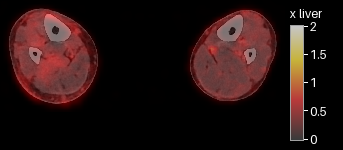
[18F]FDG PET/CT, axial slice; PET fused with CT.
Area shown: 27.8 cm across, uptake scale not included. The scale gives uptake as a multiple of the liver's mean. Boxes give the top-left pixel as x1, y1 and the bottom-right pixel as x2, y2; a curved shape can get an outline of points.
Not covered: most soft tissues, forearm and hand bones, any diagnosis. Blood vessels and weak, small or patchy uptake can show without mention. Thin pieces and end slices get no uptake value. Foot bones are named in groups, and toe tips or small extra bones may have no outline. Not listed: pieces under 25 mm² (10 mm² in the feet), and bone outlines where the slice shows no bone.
Lower legs.
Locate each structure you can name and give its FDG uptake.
Structures:
- Left fibula: x1=244 y1=47 x2=257 y2=63
- Right fibula: x1=29 y1=47 x2=40 y2=63
- Left tibia: x1=218 y1=13 x2=243 y2=41; about 0.1 x liver
- Right tibia: x1=44 y1=13 x2=69 y2=41; about 0.1 x liver